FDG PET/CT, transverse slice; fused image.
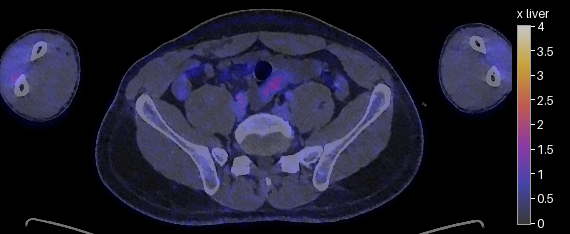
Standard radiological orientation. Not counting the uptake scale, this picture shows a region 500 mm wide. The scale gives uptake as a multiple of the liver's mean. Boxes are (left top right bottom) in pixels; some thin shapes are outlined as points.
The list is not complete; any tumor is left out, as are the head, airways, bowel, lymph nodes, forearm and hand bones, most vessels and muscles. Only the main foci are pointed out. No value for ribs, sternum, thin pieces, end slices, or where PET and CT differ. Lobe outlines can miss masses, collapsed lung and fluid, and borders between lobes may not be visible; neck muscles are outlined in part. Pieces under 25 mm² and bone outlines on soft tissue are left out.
Pelvis.
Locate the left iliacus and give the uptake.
Outline 361,93 368,93 368,101 359,120 337,137 320,140 317,133 336,121; mean uptake 0.2 times the liver's.
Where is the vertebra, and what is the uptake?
At (236 114 289 139) and (235 167 248 174) and (282 167 294 173); mean uptake 0.5 times the liver's.
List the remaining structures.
Left psoas: (288 84 331 129); mean uptake 0.2 times the liver's
Right deep back muscles: (221 176 262 208); mean uptake 0.3 times the liver's
Right iliac vein: (234 102 245 118)
Right ilium: outline 141,92 151,97 158,114 176,134 189,143 208,149 220,181 214,196 204,189 201,174 189,154 136,111 135,100; mean uptake 0.4 times the liver's
Left deep back muscles: (272 176 311 206); mean uptake 0.2 times the liver's
Left ilium: outline 378,83 389,86 389,103 374,122 341,150 326,188 318,191 312,178 325,144 343,138 362,119; mean uptake 0.4 times the liver's
Left iliac vein: (272 105 291 120)
Left gluteus medius: (334 113 390 178); mean uptake 0.2 times the liver's
Right iliac artery: (237 93 247 103)
Right gluteus medius: (135 121 199 186); mean uptake 0.2 times the liver's
Sacrum: (281 146 323 168) and (210 147 249 168) and (269 147 284 153); mean uptake 0.5 times the liver's
Right iliopsoas: (157 87 233 141); mean uptake 0.2 times the liver's
Left iliac artery: (286 92 291 98)